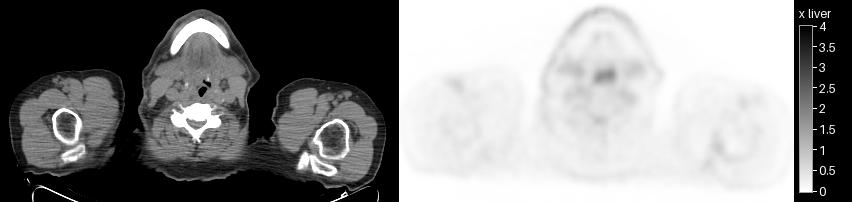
18F-FDG PET/CT, transverse slice; left: CT; right: PET, darker meaning more uptake.
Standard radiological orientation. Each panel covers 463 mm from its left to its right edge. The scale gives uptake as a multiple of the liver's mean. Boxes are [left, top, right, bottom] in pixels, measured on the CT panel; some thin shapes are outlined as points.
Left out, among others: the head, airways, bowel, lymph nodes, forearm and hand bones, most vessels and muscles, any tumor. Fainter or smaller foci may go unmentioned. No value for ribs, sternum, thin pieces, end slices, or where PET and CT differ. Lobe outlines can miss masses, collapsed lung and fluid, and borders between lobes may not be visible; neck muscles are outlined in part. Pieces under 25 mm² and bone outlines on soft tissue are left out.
Level of the middle cervical spine.
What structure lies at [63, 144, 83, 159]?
Right scapula.
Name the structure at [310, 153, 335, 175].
Left scapula, about 0.3 x liver.
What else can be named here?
Left clavicle: [300, 154, 309, 166]
Left humerus: [314, 119, 348, 160]; about 0.3 x liver
Right humerus: [53, 108, 80, 145]; about 0.3 x liver
Cervical vertebrae (parts of two levels): [191, 103, 204, 110] and [172, 105, 220, 141]
A focus of increased uptake lies at the level of the middle of the neck, left of the midline, in front of the spine, at [197, 70, 215, 81]; up to 1.8 x liver.